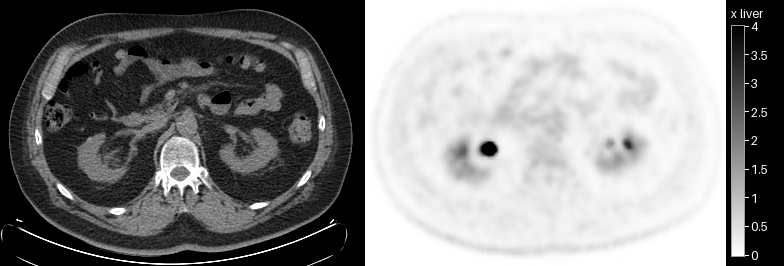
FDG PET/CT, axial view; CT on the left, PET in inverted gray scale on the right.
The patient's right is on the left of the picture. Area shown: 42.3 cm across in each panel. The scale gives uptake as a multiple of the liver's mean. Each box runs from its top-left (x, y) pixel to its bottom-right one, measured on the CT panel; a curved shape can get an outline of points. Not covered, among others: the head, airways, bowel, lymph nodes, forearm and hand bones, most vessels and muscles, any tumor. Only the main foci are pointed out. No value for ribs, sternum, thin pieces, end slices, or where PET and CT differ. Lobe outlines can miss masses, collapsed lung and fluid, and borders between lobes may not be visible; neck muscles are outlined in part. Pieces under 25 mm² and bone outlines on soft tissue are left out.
Abdomen.
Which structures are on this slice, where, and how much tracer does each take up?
Left kidney, (219, 128) to (277, 172), mean uptake 1.4 times the liver's. Right kidney (78, 134) to (126, 181): mean uptake 1.4 times the liver's. Pancreas (146, 104) to (166, 119): mean uptake 0.7 times the liver's. Aorta (176, 114) to (196, 135): mean uptake 0.8 times the liver's. The inferior vena cava is at (146, 118) to (166, 130). Left deep back muscles (187, 194) to (245, 229): mean uptake 0.3 times the liver's. Right deep back muscles (119, 194) to (177, 232): mean uptake 0.3 times the liver's. Vertebra (161, 137) to (199, 194): mean uptake 0.8 times the liver's. Right ribs: (42, 91) to (51, 97) and (35, 130) to (40, 144) and (155, 175) to (160, 184) and (58, 185) to (71, 198) and (109, 209) to (124, 213). Left ribs: (319, 116) to (324, 130) and (199, 168) to (209, 186) and (298, 171) to (310, 186) and (250, 202) to (268, 208).
Increased uptake in or close to the left kidney lies at (258, 138) to (268, 149); peak uptake 3.5 times the liver's mean. On PET there is increased uptake at (92, 146) to (101, 157) and (114, 141) to (132, 156), in or next to the right kidney (brightest of these: peak over 4 x liver, where the scale ends).